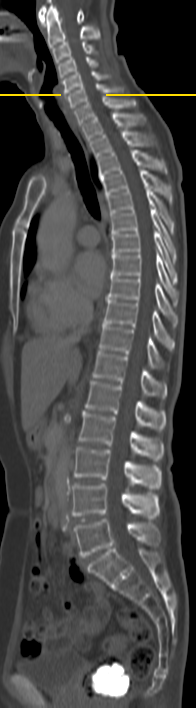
Sagittal CT along the spine; the yellow line, broken over the vertebra, marks the level of the next picture.
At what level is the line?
Level: C6.
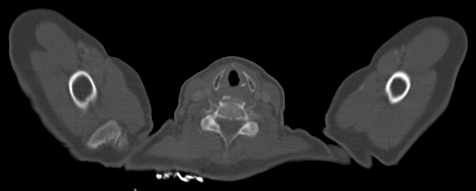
CT, axial slice, bone window.
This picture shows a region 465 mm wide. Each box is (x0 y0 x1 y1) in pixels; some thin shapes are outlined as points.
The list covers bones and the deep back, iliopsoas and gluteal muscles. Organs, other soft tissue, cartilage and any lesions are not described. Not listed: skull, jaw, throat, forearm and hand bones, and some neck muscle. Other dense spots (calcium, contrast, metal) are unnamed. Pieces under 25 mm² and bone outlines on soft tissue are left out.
Anatomy:
C6 vertebra: (205 102 259 121) and (232 123 258 139) and (202 125 227 145)
Part of C7: (202 119 219 127) and (246 122 258 128)
Right clavicle: (119 134 126 145)
Left humerus: (384 69 410 105)
Right humerus: (68 69 97 113)
Right scapula: (88 121 120 148)
Left deep back muscles (part): (232 139 256 158)
Right deep back muscles (part): (194 135 219 156)